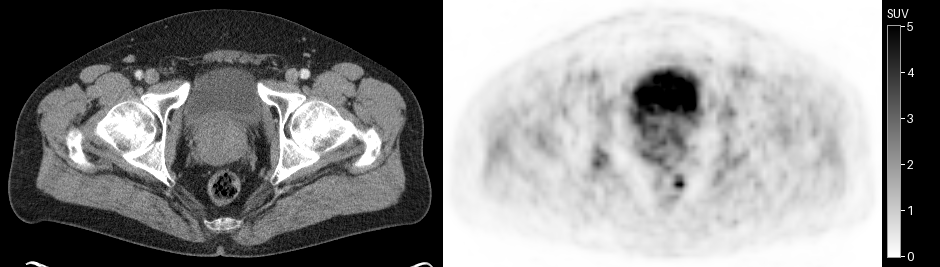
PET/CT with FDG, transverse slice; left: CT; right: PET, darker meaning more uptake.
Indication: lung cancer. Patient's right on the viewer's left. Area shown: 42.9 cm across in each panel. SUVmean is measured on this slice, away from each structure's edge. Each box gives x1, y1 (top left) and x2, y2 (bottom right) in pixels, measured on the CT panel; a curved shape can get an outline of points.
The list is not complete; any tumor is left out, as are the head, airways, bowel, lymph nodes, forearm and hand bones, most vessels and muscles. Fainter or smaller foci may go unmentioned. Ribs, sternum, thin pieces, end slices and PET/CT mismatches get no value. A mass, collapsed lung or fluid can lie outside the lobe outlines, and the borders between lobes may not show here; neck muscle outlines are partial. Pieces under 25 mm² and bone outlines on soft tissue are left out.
Pelvis.
On this slice:
Urinary bladder: x1=185 y1=68 x2=259 y2=125; peak above SUV 5, the top of the scale
Left femoral artery: x1=300 y1=69 x2=310 y2=78
Right femoral artery: x1=135 y1=70 x2=142 y2=78
Left femoral vein: x1=285 y1=69 x2=299 y2=83
Right femoral vein: x1=145 y1=69 x2=159 y2=83
Left gluteus maximus: x1=240 y1=163 x2=401 y2=242; SUVmean 0.8
Right gluteus maximus: outline 54,164 78,175 119,179 159,196 193,221 197,229 196,239 185,239 155,228 124,212 52,194 46,188 45,178 49,167; SUVmean 0.7
Right gluteus medius: x1=41 y1=112 x2=74 y2=162; SUVmean 1.3
Left iliopsoas: x1=312 y1=72 x2=347 y2=102; SUVmean 1.0
Right iliopsoas: x1=97 y1=73 x2=131 y2=94; SUVmean 0.9
Left hip bone around the acetabulum: outline 258,83 274,92 304,96 304,105 290,112 284,128 291,138 291,133 298,143 318,153 313,163 297,169 274,185 271,176 280,157 278,113 257,94; SUVmean 1.5
Right hip bone around the acetabulum: outline 185,83 190,84 187,98 171,110 165,127 164,163 171,178 168,185 151,172 132,165 123,155 147,144 154,126 160,123 154,112 152,117 143,108 141,96 170,93; SUVmean 1.6
Coccyx or lowest sacrum: x1=212 y1=218 x2=239 y2=229
Left femur: x1=290 y1=100 x2=380 y2=167; SUVmean 1.0
Right femur: x1=90 y1=101 x2=155 y2=153 and x1=66 y1=130 x2=90 y2=166; SUVmean 0.8
On PET there is increased uptake at x1=192 y1=72 x2=252 y2=112, in or next to the urinary bladder (peak above SUV 5, the top of the scale).